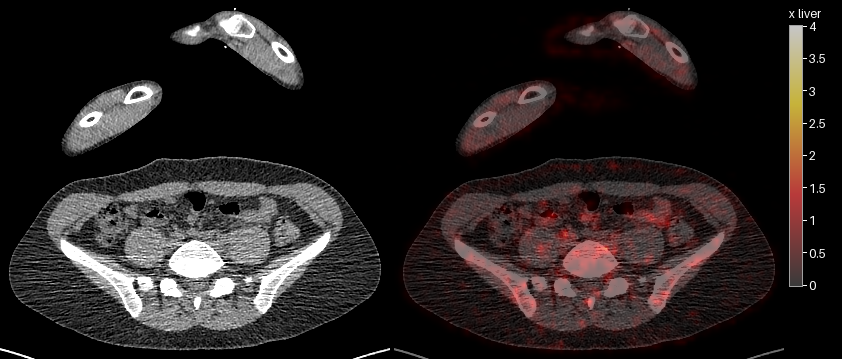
FDG PET/CT, transverse slice; left: CT; right: fused PET/CT.
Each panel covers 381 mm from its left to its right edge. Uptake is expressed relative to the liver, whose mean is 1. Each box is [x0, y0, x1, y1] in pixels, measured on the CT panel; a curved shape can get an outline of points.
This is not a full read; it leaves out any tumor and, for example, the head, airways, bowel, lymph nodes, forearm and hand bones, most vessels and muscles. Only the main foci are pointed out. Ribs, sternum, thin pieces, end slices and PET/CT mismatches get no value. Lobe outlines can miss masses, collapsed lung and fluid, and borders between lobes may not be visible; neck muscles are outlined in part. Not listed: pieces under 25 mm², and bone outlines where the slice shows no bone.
Level of the iliac crests.
Left iliac artery: [218, 233, 226, 243]. Right iliac artery: [170, 229, 181, 237]. Left iliac vein: [198, 232, 225, 252]. Right iliac vein at [166, 238, 180, 249]. Left paraspinal muscles, [206, 296, 252, 329], about 0.1 x liver. Right paraspinal muscles [144, 295, 192, 329]: about 0.2 x liver. Left gluteus medius: [279, 267, 305, 292]. Right gluteus medius at outline 78,265 106,279 114,287 117,297 112,297 87,280 78,271. The left psoas muscle is at [226, 227, 268, 261], about 0.2 x liver. Left iliacus muscle: [266, 253, 291, 269]. Right psoas muscle [124, 227, 165, 264]: about 0.4 x liver. Right iliacus muscle: [89, 250, 125, 271]. The left iliac bone is at outline 326,232 329,232 329,240 325,248 293,269 275,289 269,308 259,312 253,299 259,292 261,276 278,269, about 0.6 x liver. Right iliac bone, outline 61,238 109,269 132,278 132,288 141,302 140,314 133,317 127,311 121,295 106,278 67,257 59,243, about 0.6 x liver. Sacrum: [138, 276, 154, 289] and [159, 278, 175, 291] and [219, 278, 232, 288] and [244, 276, 251, 283]. The vertebra is at [169, 241, 223, 277] and [212, 286, 229, 295] and [166, 290, 180, 295] and [195, 298, 200, 306], about 0.9 x liver.